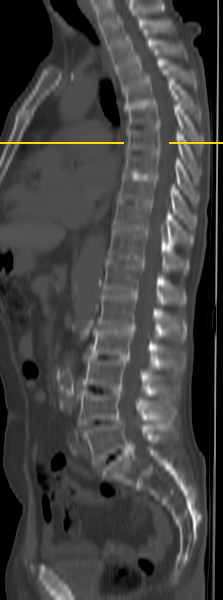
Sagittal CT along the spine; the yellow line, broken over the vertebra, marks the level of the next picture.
The line crosses the T7 vertebral body.
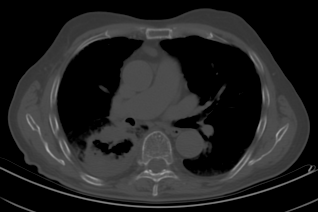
Transverse CT slice, bone window.
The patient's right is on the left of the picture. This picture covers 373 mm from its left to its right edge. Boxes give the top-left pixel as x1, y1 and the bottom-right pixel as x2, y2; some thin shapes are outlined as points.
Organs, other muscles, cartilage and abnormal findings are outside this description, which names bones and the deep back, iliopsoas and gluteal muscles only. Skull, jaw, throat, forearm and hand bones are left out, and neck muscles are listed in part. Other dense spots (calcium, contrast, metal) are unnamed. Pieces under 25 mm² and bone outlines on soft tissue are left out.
Part of T6 at x1=153 y1=184 x2=156 y2=195. T7: x1=142 y1=131 x2=172 y2=164 and x1=129 y1=170 x2=183 y2=183. Left rib 3: x1=211 y1=35 x2=225 y2=42. Left rib 4: x1=250 y1=53 x2=262 y2=70. Left rib 5 at x1=262 y1=88 x2=269 y2=105. Left rib 6: x1=257 y1=118 x2=265 y2=138. Left rib 7 at x1=222 y1=152 x2=250 y2=180. The right rib 3 is at x1=77 y1=33 x2=108 y2=50. Right rib 4 at x1=50 y1=79 x2=58 y2=105. The right rib 5 is at x1=50 y1=116 x2=58 y2=135. Right rib 6: x1=60 y1=141 x2=69 y2=161. The right rib 7 is at x1=82 y1=174 x2=104 y2=185. The sternum is at x1=146 y1=28 x2=172 y2=38. Left scapula: outline 287,124 286,131 273,148 259,160 252,164 248,164 251,160 260,157 273,146 276,133 280,128. The right scapula is at outline 27,114 31,116 39,127 41,135 46,141 51,153 63,160 64,164 56,160 46,150 38,132 27,122. Left paraspinal muscles: x1=160 y1=179 x2=190 y2=192. The right paraspinal muscles are at x1=122 y1=179 x2=150 y2=192.